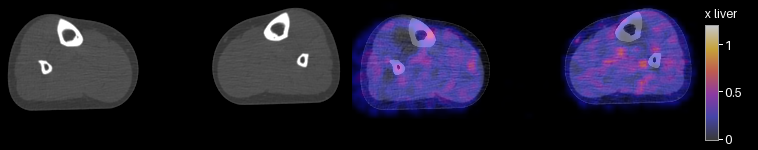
PET/CT with FDG, axial slice (bone window); CT on the left, PET fused with CT on the right.
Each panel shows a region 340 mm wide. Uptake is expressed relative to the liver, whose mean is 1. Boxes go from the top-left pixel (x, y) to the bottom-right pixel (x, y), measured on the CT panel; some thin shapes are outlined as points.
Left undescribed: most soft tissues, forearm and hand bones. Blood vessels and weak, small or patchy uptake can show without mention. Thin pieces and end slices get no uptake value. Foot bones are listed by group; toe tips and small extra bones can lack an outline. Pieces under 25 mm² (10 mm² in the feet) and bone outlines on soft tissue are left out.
Lower legs.
| Structure | Location | Uptake |
|---|---|---|
| left fibula | (296, 53) to (308, 67) | - |
| right fibula | (38, 59) to (52, 74) | - |
| left tibia | (263, 12) to (290, 42) | mean uptake 0.1 times the liver's |
| right tibia | (56, 18) to (83, 47) | mean uptake 0.3 times the liver's |